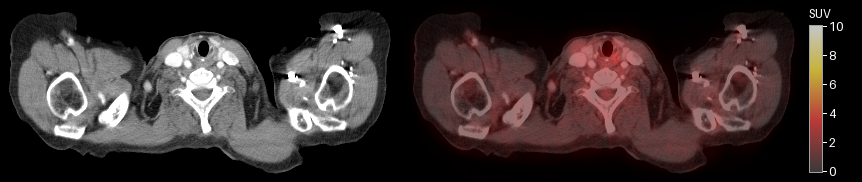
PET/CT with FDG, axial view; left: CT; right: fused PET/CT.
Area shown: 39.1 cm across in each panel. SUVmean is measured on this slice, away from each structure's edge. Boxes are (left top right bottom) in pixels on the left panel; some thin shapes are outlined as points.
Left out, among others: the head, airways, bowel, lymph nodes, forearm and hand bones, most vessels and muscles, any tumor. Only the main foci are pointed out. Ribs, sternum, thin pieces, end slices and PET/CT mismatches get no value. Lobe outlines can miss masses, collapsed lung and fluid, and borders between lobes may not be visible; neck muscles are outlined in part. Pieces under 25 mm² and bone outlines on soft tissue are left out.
The slice passes through the lower neck.
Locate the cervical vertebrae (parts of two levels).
At (190 68 212 82) and outline 213,79 218,88 229,86 234,90 224,93 211,106 206,114 209,130 204,132 198,111 180,95 173,95 172,91 186,89 189,80 195,86 189,92 203,102 212,95 213,88 207,85.
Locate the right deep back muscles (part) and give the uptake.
At (172 105 195 130); SUVmean about 1.3.
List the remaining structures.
Left thyroid lobe: (218 48 224 58)
Right thyroid lobe: (178 45 188 58)
Left clavicle: (287 108 311 130); SUVmean about 1.1
Left deep back muscles (part): (212 108 229 130); SUVmean about 1.2
Right clavicle: (98 93 128 127); SUVmean about 1.3
Left humerus: (314 65 353 112); SUVmean about 1.0
Right scapula: (55 121 83 139) and (99 93 105 103); SUVmean about 1.1
Left scapula: (311 112 345 131); SUVmean about 0.8
Right humerus: (47 72 87 120); SUVmean about 1.0